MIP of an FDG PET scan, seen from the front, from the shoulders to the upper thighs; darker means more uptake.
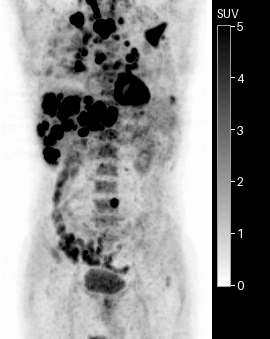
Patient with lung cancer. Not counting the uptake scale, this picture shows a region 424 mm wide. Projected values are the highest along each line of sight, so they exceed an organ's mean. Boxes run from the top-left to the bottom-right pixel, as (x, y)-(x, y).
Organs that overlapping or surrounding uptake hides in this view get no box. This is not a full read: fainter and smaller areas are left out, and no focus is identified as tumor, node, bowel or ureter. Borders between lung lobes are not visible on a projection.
The heart is at (84, 58)-(151, 114), peak over SUV 5, where the scale ends. The spleen is at (128, 94)-(178, 138), projected value about SUV 2.2. Left kidney, (125, 124)-(158, 182), peak SUV 3.9 in this picture. Right kidney (56, 129)-(96, 186): peak SUV 4.4 in this picture. Urinary bladder, (83, 268)-(126, 297), peak SUV 4.7 in this picture.
Increased uptake over the sternum covers (84, 0)-(120, 45) (peak over SUV 5, where the scale ends). Increased uptake in the lower chest or upper abdomen, near the midline covers (82, 96)-(117, 128) (peak over SUV 5, where the scale ends). Increased uptake in the lower chest or upper abdomen, right of the midline covers (56, 95)-(80, 132) (peak over SUV 5, where the scale ends). An area of increased uptake lies in the chest, right of the midline, covering (61, 10)-(94, 75); peak over SUV 5, where the scale ends. There is a focus of increased uptake over the spine (peak over SUV 5, where the scale ends), at (109, 197)-(118, 209). Focal uptake in the chest, left of the midline, at (115, 47)-(140, 74): peak over SUV 5, where the scale ends.
Further areas of uptake project over the abdomen or pelvis at (36, 123)-(57, 165), (61, 233)-(79, 261), (41, 92)-(57, 116), (81, 245)-(99, 266), (76, 115)-(87, 127) and (77, 127)-(87, 137); highest among them: peak over SUV 5, where the scale ends.